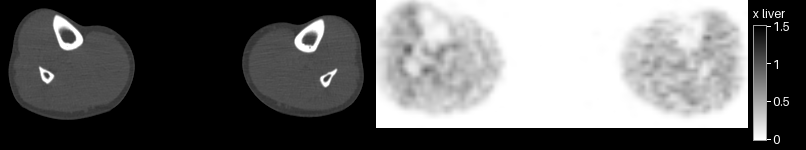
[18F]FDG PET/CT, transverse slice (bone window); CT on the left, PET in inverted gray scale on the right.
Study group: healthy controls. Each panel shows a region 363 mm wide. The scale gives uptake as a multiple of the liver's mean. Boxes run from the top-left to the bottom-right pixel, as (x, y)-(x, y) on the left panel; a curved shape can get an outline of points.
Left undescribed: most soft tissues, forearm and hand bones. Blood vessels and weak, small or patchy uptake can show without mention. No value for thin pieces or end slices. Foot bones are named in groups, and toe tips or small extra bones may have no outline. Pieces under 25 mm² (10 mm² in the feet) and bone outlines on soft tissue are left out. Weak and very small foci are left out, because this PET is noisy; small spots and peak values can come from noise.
The slice passes through the lower legs.
The left fibula is at (320, 68)-(336, 87). Right fibula: (39, 66)-(53, 83). Left tibia, (294, 19)-(324, 53), mean uptake 0.1 times the liver's. Right tibia, (52, 14)-(83, 51), mean uptake 0.2 times the liver's.